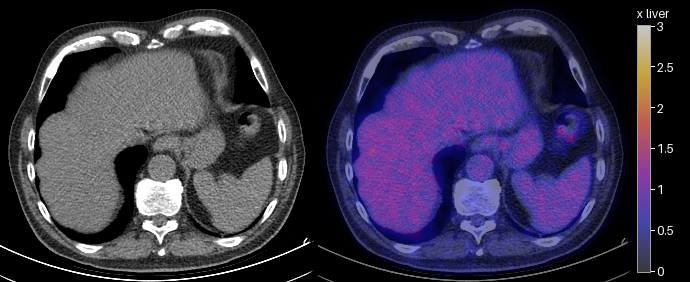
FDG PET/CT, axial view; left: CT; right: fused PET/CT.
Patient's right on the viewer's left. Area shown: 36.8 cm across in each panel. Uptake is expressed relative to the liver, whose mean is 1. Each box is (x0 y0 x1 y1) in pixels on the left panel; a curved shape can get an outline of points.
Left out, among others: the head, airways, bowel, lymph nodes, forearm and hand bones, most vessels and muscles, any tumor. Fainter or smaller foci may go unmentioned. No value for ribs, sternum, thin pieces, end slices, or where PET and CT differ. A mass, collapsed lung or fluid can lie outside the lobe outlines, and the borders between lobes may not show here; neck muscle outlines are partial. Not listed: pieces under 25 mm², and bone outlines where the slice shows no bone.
Lower chest and upper abdomen.
Liver, (37 55 204 232), mean uptake on this slice 0.9 times the whole liver's mean. Left lower lobe: (197 225 205 232). The right lower lobe is at outline 139,145 145,148 146,156 135,172 132,211 120,233 102,242 84,242 69,237 65,230 80,235 99,234 118,219 127,201 127,193 118,174 118,158 120,154 and (34 143 38 157), mean uptake 0.4 times the liver's. The right middle lobe is at outline 98,48 115,48 104,56 73,66 82,71 71,74 71,78 65,80 68,82 64,85 66,87 62,106 48,112 37,123 43,98 65,58, mean uptake 0.2 times the liver's. The left upper lobe is at (235 52 268 105), mean uptake 0.2 times the liver's. The spleen is at (193 157 272 232), mean uptake 0.9 times the liver's. The stomach is at (176 122 225 169), mean uptake 0.9 times the liver's. The aorta is at (148 154 175 180), mean uptake 0.8 times the liver's. The inferior vena cava is at (121 131 142 144). Left deep back muscles (165 233 210 255): mean uptake 0.4 times the liver's. Right deep back muscles, (110 233 155 256), mean uptake 0.4 times the liver's. Sternum: (152 41 158 46). Vertebrae (parts of two levels) (137 181 180 215) and (143 223 176 242) and (159 250 163 255): mean uptake 0.5 times the liver's. Right ribs: outline 50,65 55,68 55,72 48,83 41,100 39,100 42,84 and (28 130 33 149) and (28 164 33 180) and (38 202 49 221) and (77 244 100 252). Left ribs at (251 60 267 91) and (279 121 285 141) and (279 161 286 179) and (262 200 276 221) and (216 237 242 246).